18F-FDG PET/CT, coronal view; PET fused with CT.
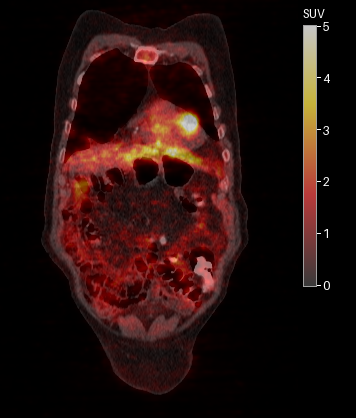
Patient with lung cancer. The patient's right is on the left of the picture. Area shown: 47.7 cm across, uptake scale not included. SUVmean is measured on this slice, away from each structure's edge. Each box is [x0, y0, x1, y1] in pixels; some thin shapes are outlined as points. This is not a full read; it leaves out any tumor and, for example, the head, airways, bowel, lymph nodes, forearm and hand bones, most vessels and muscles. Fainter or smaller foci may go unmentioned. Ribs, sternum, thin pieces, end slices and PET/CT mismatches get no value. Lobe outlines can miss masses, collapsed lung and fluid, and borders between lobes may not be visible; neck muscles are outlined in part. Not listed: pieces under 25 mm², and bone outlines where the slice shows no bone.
The plane lies in the front part of the trunk.
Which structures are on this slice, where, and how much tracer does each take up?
| Structure | Location | Uptake |
|---|---|---|
| urinary bladder | [145, 307, 158, 308] | - |
| liver | [68, 144, 155, 173] | SUVmean 2.0 |
| right middle lobe | [65, 111, 132, 156] | SUVmean 0.2, well below the liver |
| left upper lobe | [150, 64, 217, 138] | SUVmean 0.3, well below the liver |
| right upper lobe | [76, 51, 146, 113] | SUVmean 0.3, well below the liver |
| stomach | [124, 154, 194, 186] | SUVmean 0.6, well below the liver |
| myocardium | [182, 122, 205, 145] | peak above SUV 5, the top of the scale |
| right ventricle | [140, 101, 191, 151] | SUVmean 2.1, similar to the liver |
| sternum | [134, 45, 158, 65] | - |
| right ribs | [91, 52, 99, 61] and [78, 73, 83, 83] and [71, 99, 76, 110] and [65, 122, 70, 132] and [59, 148, 64, 160] | - |
| left ribs | [192, 67, 201, 74] and [205, 86, 210, 98] and [213, 109, 217, 119] and [218, 127, 222, 138] and [222, 148, 228, 160] and [223, 176, 227, 188] | - |